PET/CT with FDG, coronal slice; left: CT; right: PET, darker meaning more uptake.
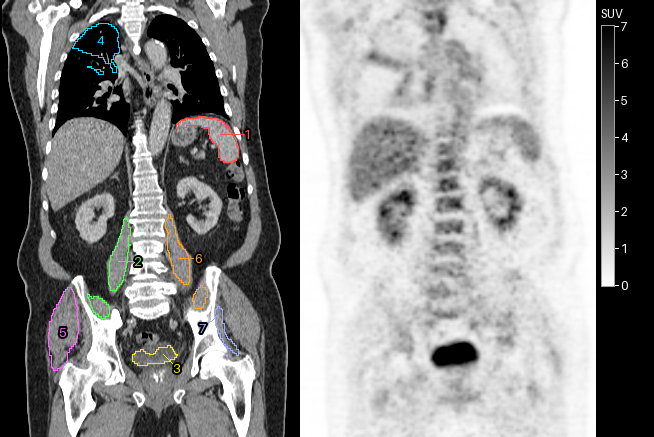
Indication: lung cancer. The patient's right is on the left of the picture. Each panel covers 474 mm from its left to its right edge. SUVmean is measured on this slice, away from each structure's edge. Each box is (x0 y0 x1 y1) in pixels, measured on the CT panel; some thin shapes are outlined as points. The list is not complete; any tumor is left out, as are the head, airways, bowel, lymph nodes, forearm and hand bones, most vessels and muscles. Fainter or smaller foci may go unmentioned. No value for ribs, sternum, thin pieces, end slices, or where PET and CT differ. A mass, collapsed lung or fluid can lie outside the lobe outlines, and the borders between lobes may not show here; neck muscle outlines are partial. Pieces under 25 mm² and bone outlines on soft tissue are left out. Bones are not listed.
The plane lies in the back part of the trunk.
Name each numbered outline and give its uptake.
1: spleen, mean SUV 3.0, similar to the liver
2: right iliopsoas muscle, mean SUV 1.2
3: bladder, peak above the display maximum of SUV 7
4: upper lobe of the right lung, mean SUV 1.1, well below the liver
5: right gluteus medius, mean SUV 0.9
6: left iliopsoas muscle, mean SUV 1.3
7: left gluteus minimus, mean SUV 0.9
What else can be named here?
Left adrenal: (179 156 186 164)
Right adrenal: (112 173 118 181)
Left kidney: (176 178 222 233); mean SUV 4.0, above the liver
Right kidney: (75 191 114 243); mean SUV 4.2, above the liver
Liver: (46 118 123 211); mean SUV 3.3
Lower lobe of the left lung: (171 81 227 123); mean SUV 0.8, well below the liver
Lower lobe of the right lung: (52 62 128 134) and (111 73 116 80); mean SUV 0.9, well below the liver
Upper lobe of the left lung: (147 15 217 82); mean SUV 0.8, well below the liver
Pancreas: (195 154 203 158)
Stomach with its contents: (171 126 196 147); mean SUV 1.3, well below the liver
Aorta: (148 99 170 155) and (145 41 166 68); mean SUV 2.8, below the liver
Portal or splenic vein: (211 144 214 147)
Pulmonary artery: (161 66 180 83); mean SUV 3.0, similar to the liver
Left gluteus medius: (220 276 258 352); mean SUV 1.1
Right gluteus minimus: outline 81,313 85,315 91,328 90,346 83,357 68,363 68,358 77,353 81,346; mean SUV 1.0
Increased uptake in or close to the left kidney lies at (198 204 218 224) and (206 189 214 200); brightest of these: SUV up to 6.6 here. Increased uptake in or close to the right kidney lies at (80 206 89 217), (91 231 97 237) and (92 191 111 205); brightest of these: SUV up to 6.9 here.
There is a focus of increased uptake in the spine (SUV up to 6.1 here), at (140 180 155 190). Focal uptake at the edge of the spine, at (138 15 144 29): SUV up to 6.0 here. A focus of increased uptake lies in the spine, at (142 161 150 168); SUV up to 5.6 here. A focus of increased uptake lies in the spine, at (139 167 141 170); SUV up to 4.8 here. Uptake next to a vertebra can come from degenerative change or muscle, though infection, inflammation or a tumor can look alike.